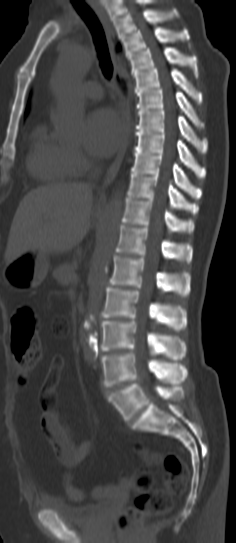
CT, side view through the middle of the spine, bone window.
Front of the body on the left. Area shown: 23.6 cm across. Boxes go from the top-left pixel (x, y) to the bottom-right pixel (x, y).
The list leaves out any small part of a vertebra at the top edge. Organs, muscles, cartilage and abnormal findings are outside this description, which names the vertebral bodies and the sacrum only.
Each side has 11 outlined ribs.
Numbering runs down from C1 and counts 12 vertebrae as thoracic, with or without ribs. That leaves five lumbar vertebrae above the sacrum. Other ways of numbering can give other names.
Vertebral levels from the top down:
- T1: (107, 0) to (125, 16) (cut by the top edge)
- T2: (113, 18) to (133, 34)
- T3: (123, 34) to (142, 50)
- T4: (130, 51) to (151, 68)
- T5: (137, 70) to (158, 90)
- T6: (138, 90) to (161, 109)
- T7: (139, 111) to (163, 131)
- T8: (138, 132) to (162, 152)
- T9: (133, 154) to (159, 173)
- T10: (129, 177) to (156, 197)
- T11: (124, 201) to (150, 224)
- T12: (118, 228) to (145, 253)
- L1: (111, 258) to (142, 284)
- L2: (104, 288) to (137, 314)
- L3: (102, 321) to (134, 348)
- L4: (103, 354) to (136, 383)
- L5: (110, 384) to (145, 417)
- Sacrum and coccyx: (132, 402) to (207, 530)